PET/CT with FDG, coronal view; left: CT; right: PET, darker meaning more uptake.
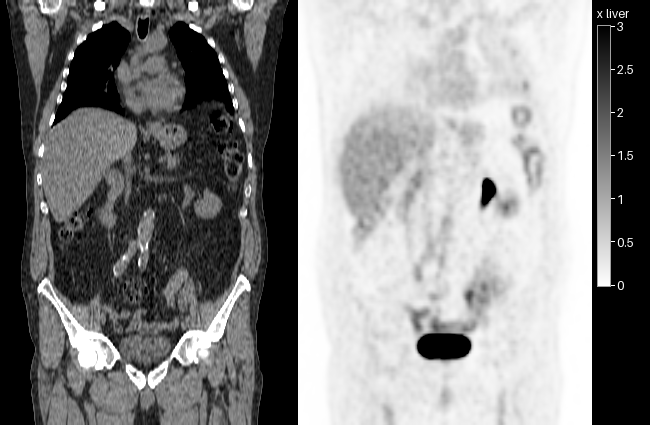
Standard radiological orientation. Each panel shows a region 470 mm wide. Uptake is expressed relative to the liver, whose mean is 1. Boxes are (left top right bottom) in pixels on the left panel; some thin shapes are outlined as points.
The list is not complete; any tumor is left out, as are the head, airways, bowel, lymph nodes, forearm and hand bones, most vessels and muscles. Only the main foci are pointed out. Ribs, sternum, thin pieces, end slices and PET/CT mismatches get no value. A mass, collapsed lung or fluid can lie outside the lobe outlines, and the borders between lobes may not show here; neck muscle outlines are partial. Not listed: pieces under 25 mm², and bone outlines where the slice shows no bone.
The plane lies in the middle of the trunk.
Outlined structures:
Urinary bladder: (120 337 169 361); peak above 3 times the liver's mean, the top of the scale
Left kidney: (195 191 221 218); mean uptake 1.2 times the liver's
Liver: (41 109 121 221) and (129 128 136 149); mean uptake on this slice 1.0 times the whole liver's mean
Right lower lobe: outline 64,94 81,94 82,97 85,94 86,97 97,97 98,100 114,100 117,97 120,111 116,105 114,108 108,108 107,105 99,105 98,102 97,105 96,102 84,102 83,105 74,105 73,108 69,108 62,118 55,121 58,109 64,99; mean uptake 0.3 times the liver's
Right middle lobe: (66 78 117 99); mean uptake 0.3 times the liver's
Left upper lobe: (170 22 224 86) and (185 91 195 105) and (199 87 210 99) and (227 100 231 105) and (194 91 196 96); mean uptake 0.3 times the liver's
Right upper lobe: (68 22 129 80); mean uptake 0.2 times the liver's
Pancreas: (167 153 177 171)
Stomach: (151 122 186 149); mean uptake 0.7 times the liver's
Myocardium: (164 87 184 111)
Left atrium: (140 78 168 108); mean uptake 0.8 times the liver's
Right atrium: (124 91 141 108)
Left ventricle: (165 91 172 108)
Aorta: (137 209 153 246) and (133 34 166 61) and (134 69 139 77); mean uptake 0.7 times the liver's
Left common iliac artery: (138 244 147 268)
Left external iliac artery: (185 316 188 321)
Right iliac artery: outline 133,247 136,247 136,249 128,259 126,268 116,277 113,271 116,262 124,253 132,250 and (102 306 109 311); mean uptake 0.8 times the liver's
Left external iliac vein: (181 322 188 330)
Right external iliac vein: (99 312 105 324)
Inferior vena cava: (118 119 134 165) and (125 181 130 202) and (133 106 142 115); mean uptake 0.8 times the liver's
Portal and splenic vein: (158 156 164 161)
Pulmonary artery: (140 56 164 74); mean uptake 0.7 times the liver's
Left gluteus medius: (235 297 248 343); mean uptake 0.2 times the liver's
Right gluteus medius: (39 309 50 355); mean uptake 0.3 times the liver's
Left gluteus minimus: (227 303 242 349); mean uptake 0.2 times the liver's
Right gluteus minimus: (45 300 63 346); mean uptake 0.3 times the liver's
Left iliopsoas: outline 232,281 233,286 229,299 216,312 210,324 207,327 203,327 202,330 195,330 194,327 191,327 186,294 192,294 198,305 201,306 202,303 211,303 212,300 216,300 217,297 224,294 and (208 356 224 386); mean uptake 0.3 times the liver's
Right iliopsoas: (60 297 98 333) and (68 372 84 393); mean uptake 0.3 times the liver's
Left hip bone: outline 240,275 243,275 245,280 248,281 248,290 242,290 232,303 223,333 218,337 218,340 206,340 197,361 187,361 186,365 182,365 178,358 170,358 167,362 164,377 161,377 154,386 149,386 148,375 150,372 158,369 162,362 166,362 170,358 181,337 187,331 204,331 205,334 208,328 211,327 218,312 233,293; mean uptake 0.3 times the liver's
Right ilium, acetabulum and superior pubic ramus: outline 44,278 47,278 57,299 70,312 74,321 83,331 86,331 87,334 88,331 92,331 93,334 102,334 104,340 112,344 119,356 115,365 111,365 110,368 107,368 106,365 103,365 102,368 97,368 97,359 93,355 90,355 89,352 84,352 83,349 78,349 77,346 72,346 67,328 59,315 58,309 44,293 38,293 39,284 42,283; mean uptake 0.4 times the liver's
Right pubic bone: (126 366 145 386); mean uptake 0.2 times the liver's
Left clavicle: (189 3 196 11)
Right clavicle: (95 3 104 8)
Left femur: (199 347 208 358)
Right femur: (78 347 96 368)
Left humerus: (233 0 253 8)
Right humerus: (39 0 60 11); mean uptake 0.3 times the liver's
Vertebra: (140 0 152 5)
Right ribs: (93 22 101 30) and (77 34 85 43) and (69 53 73 58) and (64 69 68 77) and (61 81 65 90) and (57 94 61 102) and (50 116 54 124) and (39 144 43 155) and (37 175 40 183) and (41 203 45 208)
Left ribs: (190 25 200 33) and (208 37 214 46) and (219 53 224 61) and (223 69 227 77) and (229 84 233 93) and (233 100 237 108) and (239 119 244 130) and (249 153 251 168) and (245 184 250 196)
There is also increased uptake at (170 294 172 299) (peak uptake 2.2 times the liver's mean), outside the named organs. Uptake is also increased at (183 178 197 205) (peak above 3 times the liver's mean, the top of the scale).